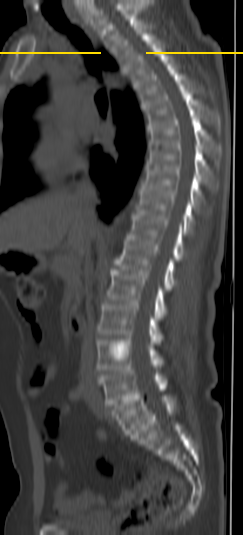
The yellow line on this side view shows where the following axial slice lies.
The line crosses the T3 vertebral body.
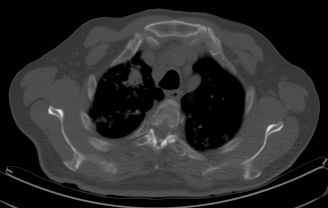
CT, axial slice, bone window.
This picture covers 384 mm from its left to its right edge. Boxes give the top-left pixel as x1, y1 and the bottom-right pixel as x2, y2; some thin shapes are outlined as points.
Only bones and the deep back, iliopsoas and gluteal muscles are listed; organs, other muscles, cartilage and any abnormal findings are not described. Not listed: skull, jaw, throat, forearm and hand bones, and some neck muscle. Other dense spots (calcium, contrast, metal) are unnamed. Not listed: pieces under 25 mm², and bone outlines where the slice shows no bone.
Part of T2 at x1=164 y1=99 x2=178 y2=107. T3 vertebra at x1=150 y1=105 x2=178 y2=127 and x1=154 y1=144 x2=166 y2=149. Part of T4 at x1=134 y1=129 x2=156 y2=145 and x1=162 y1=135 x2=184 y2=155. The left 1st rib is at outline 211,35 219,41 221,52 232,66 234,73 213,56 211,52 213,45. Left 2nd rib at x1=245 y1=90 x2=253 y2=113. The left 3rd rib is at x1=220 y1=139 x2=238 y2=152. Left 4th rib at x1=186 y1=147 x2=202 y2=159. Right 1st rib: x1=113 y1=42 x2=137 y2=65. Right 2nd rib: x1=88 y1=76 x2=95 y2=98. Right 3rd rib: x1=82 y1=112 x2=90 y2=129. Right 4th rib: x1=90 y1=138 x2=109 y2=150 and x1=130 y1=123 x2=147 y2=138. Sternum at x1=147 y1=20 x2=199 y2=38. Left clavicle at x1=191 y1=38 x2=199 y2=43. Right clavicle at x1=146 y1=35 x2=157 y2=44. The left scapula is at outline 277,122 281,122 282,127 267,137 254,160 253,165 259,175 245,177 243,166 239,163 222,165 205,172 209,166 218,166 232,159 244,160 253,155 263,143 266,127. The right scapula is at outline 50,106 64,112 65,134 77,149 85,156 93,155 102,161 112,161 115,170 108,171 102,164 88,159 75,169 68,167 65,162 73,157 73,152 63,135 60,120 48,112. Left deep back muscles: x1=161 y1=148 x2=182 y2=167. Right deep back muscles: x1=128 y1=146 x2=153 y2=168.